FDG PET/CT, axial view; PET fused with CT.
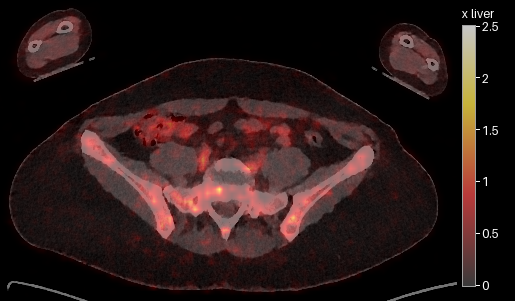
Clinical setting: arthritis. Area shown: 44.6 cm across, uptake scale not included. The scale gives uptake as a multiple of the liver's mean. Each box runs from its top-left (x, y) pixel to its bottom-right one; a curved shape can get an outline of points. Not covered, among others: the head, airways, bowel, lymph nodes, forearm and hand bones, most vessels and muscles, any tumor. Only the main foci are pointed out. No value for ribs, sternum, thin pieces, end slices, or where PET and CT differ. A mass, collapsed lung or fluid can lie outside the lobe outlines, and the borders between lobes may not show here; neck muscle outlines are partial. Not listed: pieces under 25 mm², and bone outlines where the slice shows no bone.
Pelvis.
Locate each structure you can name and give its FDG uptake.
[{"structure": "left iliac artery", "location": "(256, 153) to (264, 159)"}, {"structure": "right iliac artery", "location": "(200, 145) to (210, 155)"}, {"structure": "left iliac vein", "location": "(245, 157) to (259, 172)"}, {"structure": "right iliac vein", "location": "(197, 156) to (209, 167)"}, {"structure": "left paraspinal muscles", "location": "(231, 223) to (279, 255)", "uptake": "about 0.2 x liver"}, {"structure": "right paraspinal muscles", "location": "(176, 219) to (219, 252)", "uptake": "about 0.2 x liver"}, {"structure": "left gluteus medius", "location": "outline (356, 174) (362, 174) (362, 181) (349, 196) (318, 221) (303, 226) (306, 214) (319, 200)", "uptake": "about 0.1 x liver"}, {"structure": "right gluteus medius", "location": "outline (86, 159) (96, 160) (121, 177) (152, 211) (152, 221) (143, 219) (109, 192) (86, 169)", "uptake": "about 0.1 x liver"}, {"structure": "left iliopsoas muscle", "location": "(260, 148) to (335, 190)", "uptake": "about 0.2 x liver"}, {"structure": "right iliopsoas muscle", "location": "(111, 143) to (196, 182)", "uptake": "about 0.2 x liver"}, {"structure": "left iliac bone", "location": "outline (366, 144) (371, 144) (374, 150) (371, 164) (333, 186) (315, 201) (300, 219) (296, 237) (287, 241) (280, 228) (294, 203) (294, 196) (339, 172)", "uptake": "about 0.7 x liver"}, {"structure": "right iliac bone", "location": "outline (85, 129) (93, 130) (108, 152) (129, 172) (160, 188) (174, 225) (167, 238) (158, 234) (154, 213) (143, 196) (107, 164) (82, 151) (82, 132)", "uptake": "about 0.7 x liver"}, {"structure": "sacrum", "location": "(163, 176) to (288, 238)", "uptake": "about 0.7 x liver"}, {"structure": "vertebra", "location": "(221, 159) to (239, 166)"}]